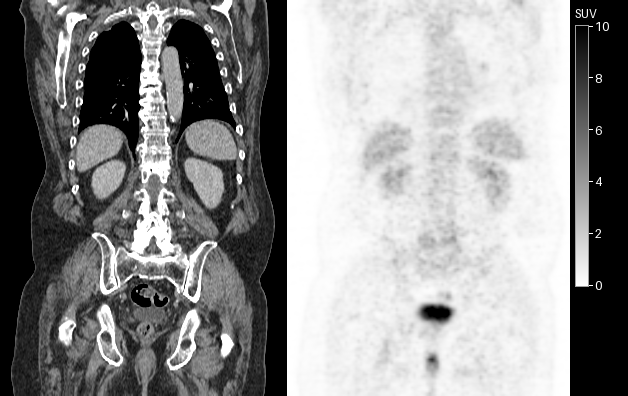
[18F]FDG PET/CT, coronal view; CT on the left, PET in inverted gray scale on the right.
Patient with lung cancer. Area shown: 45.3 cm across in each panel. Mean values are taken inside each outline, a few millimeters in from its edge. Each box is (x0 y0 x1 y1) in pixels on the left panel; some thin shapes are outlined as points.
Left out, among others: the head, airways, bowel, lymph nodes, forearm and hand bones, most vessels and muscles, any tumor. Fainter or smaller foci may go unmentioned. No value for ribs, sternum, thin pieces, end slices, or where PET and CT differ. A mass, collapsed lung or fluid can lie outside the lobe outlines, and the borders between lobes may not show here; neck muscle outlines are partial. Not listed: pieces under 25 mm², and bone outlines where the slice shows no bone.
The plane lies in the back part of the trunk.
Anatomy and uptake:
- Left kidney: (185 158 222 207); SUVmean 2.5
- Right kidney: (91 160 125 198); SUVmean 2.6
- Liver: (76 126 122 170); SUVmean 2.5
- Left lower lobe: (167 39 233 140); SUVmean 0.7
- Right lower lobe: (79 64 139 157); SUVmean 0.6
- Left upper lobe: (168 21 209 46); SUVmean 0.5
- Right upper lobe: (85 23 139 76); SUVmean 0.5
- Spleen: (185 120 236 159); SUVmean 2.4
- Aorta: (161 47 183 121); SUVmean 1.6
- Left deep back muscles: (157 0 174 8); SUVmean 1.3
- Right deep back muscles: (128 0 145 8) and (121 231 126 234); SUVmean 1.4
- Left gluteus maximus: (240 319 248 342) and (224 383 233 395)
- Right gluteus maximus: (46 280 60 322) and (49 372 58 386); SUVmean 0.5
- Left gluteus medius: (202 248 247 329); SUVmean 0.8
- Right gluteus medius: (61 238 98 305); SUVmean 0.7
- Left psoas: (173 178 179 189)
- Right psoas: (126 173 136 190)
- Left hip bone: (167 310 198 369); SUVmean 0.8
- Left ilium: (183 240 216 301); SUVmean 1.1
- Right hip bone: (96 304 122 365); SUVmean 0.9
- Right ilium: (91 233 116 294); SUVmean 1.2
- Sacrum: (114 248 188 290); SUVmean 1.4
- Left femur: (221 332 232 356)
- Right femur: (59 317 74 344); SUVmean 0.3
- Right humerus: (47 0 58 5)
- Left scapula: outline 223,0 231,0 227,14 231,24 231,37 233,42 231,37 231,24 227,20 226,15 219,10 210,7 219,6 and (234 45 241 82); SUVmean 1.4
- Right scapula: outline 62,6 74,9 77,13 84,13 86,17 76,22 71,30 64,71 65,104 62,108 56,97 56,62 59,34 61,32 63,38 67,35 65,15 58,12; SUVmean 1.3
- Vertebrae (parts of 17 levels): (146 2 158 10) and (128 6 176 20) and (140 19 162 38) and (143 39 160 52) and (143 53 158 63) and (141 64 158 76) and (140 75 160 89) and (138 86 162 102) and (140 101 166 113) and (138 113 169 130) and (138 133 169 147) and (140 148 170 168) and (141 167 168 181) and (133 188 149 215) and (157 188 174 213) and (138 203 144 213) and (162 203 168 215) and (122 210 127 217) and (177 210 184 217) and (140 212 163 232) and outline 165,218 169,221 170,234 164,235 159,241 152,234 145,243 141,239 139,232 134,234 134,231 138,228 137,220 139,220 140,230 145,235 152,227 155,227 157,231 163,231 and (124 235 147 249) and (157 235 180 252); SUVmean 1.9
- Right ribs: outline 124,9 126,11 126,14 124,14 123,16 119,16 118,18 114,18 113,20 110,20 109,22 105,23 106,19 110,15 113,15 114,13 119,13 and (132 23 140 29) and (89 32 97 40) and (82 47 88 55) and (79 64 84 72) and (76 81 81 89) and (76 98 81 106) and (73 116 78 127) and (70 135 75 145) and (69 160 73 168) and (72 184 78 192)
- Left ribs: (180 9 192 14) and (163 23 169 31) and (204 24 212 33) and (211 38 217 46) and (217 53 222 59) and (220 68 226 76) and (225 83 230 93) and (230 103 234 113) and (236 126 241 134) and (239 150 244 159) and (236 175 240 183)
Increased uptake in or close to the left kidney lies at (201 169 208 177); peak SUV 4.9 in this picture.
There is increased uptake outside the named organs at (140 355 150 367) (peak SUV 8.0 in this picture). Uptake is also increased at (131 304 166 324) (peak above SUV 10, the top of the scale).